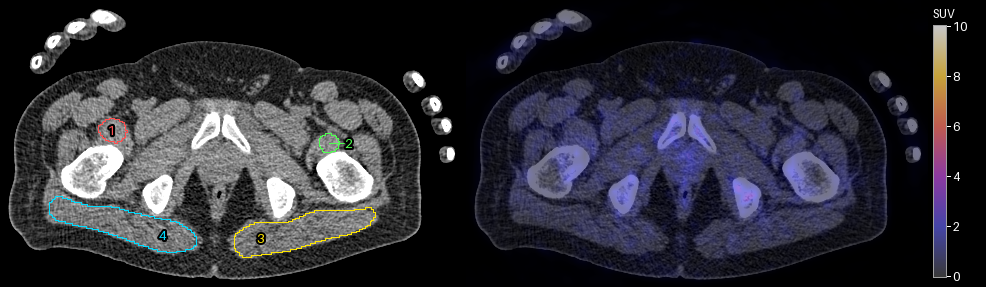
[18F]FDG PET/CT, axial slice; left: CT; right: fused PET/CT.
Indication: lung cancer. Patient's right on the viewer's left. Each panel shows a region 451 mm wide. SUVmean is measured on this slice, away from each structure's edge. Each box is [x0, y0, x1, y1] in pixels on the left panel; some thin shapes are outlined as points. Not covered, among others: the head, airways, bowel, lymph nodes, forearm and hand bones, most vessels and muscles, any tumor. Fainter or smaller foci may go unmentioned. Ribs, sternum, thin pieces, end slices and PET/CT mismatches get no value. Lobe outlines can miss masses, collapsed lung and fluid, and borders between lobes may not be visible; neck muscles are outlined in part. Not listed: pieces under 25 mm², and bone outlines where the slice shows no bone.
Pelvic level.
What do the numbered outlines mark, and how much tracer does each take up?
1: right iliopsoas muscle, mean SUV 0.8
2: left iliopsoas muscle, mean SUV 1.0
3: left gluteus maximus, mean SUV 0.6
4: right gluteus maximus, mean SUV 0.6
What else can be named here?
Left ischium: [266, 178, 294, 217]; mean SUV 1.9
Left pubis: [222, 113, 250, 154]; mean SUV 1.9
Right ischium: [143, 175, 171, 214]; mean SUV 1.6
Right pubis: [192, 112, 219, 149]; mean SUV 1.7
Left femur: [316, 152, 373, 202]; mean SUV 0.9
Right femur: [62, 145, 123, 197]; mean SUV 0.9